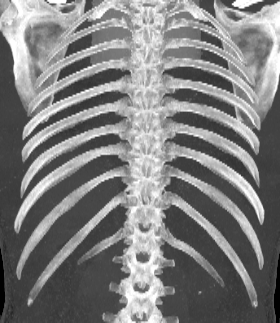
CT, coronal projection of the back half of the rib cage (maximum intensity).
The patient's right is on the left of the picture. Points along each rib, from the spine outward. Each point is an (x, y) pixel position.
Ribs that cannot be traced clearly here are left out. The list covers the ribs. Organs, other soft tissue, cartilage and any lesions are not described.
Right rib 1: (99, 14)
Right rib 3: (118, 23) (97, 26) (76, 36)
Right rib 4: (118, 44) (97, 48) (76, 57)
Right rib 5: (117, 63) (96, 68) (75, 76)
Right rib 6: (117, 85) (96, 90) (75, 99)
Right rib 7: (117, 106) (96, 111) (75, 120)
Right rib 8: (117, 128) (96, 132) (75, 142)
Right rib 9: (117, 149) (96, 152) (75, 164)
Right rib 10: (116, 171) (95, 181) (74, 197)
Right rib 11: (116, 201) (94, 221) (72, 243)
Right rib 12: (114, 238) (93, 251)
Left rib 1: (180, 1)
Left rib 2: (177, 11)
Left rib 3: (177, 23) (218, 34)
Left rib 4: (176, 42) (197, 44) (217, 50)
Left rib 5: (175, 61) (196, 62) (217, 69)
Left rib 6: (175, 83) (196, 85) (217, 93)
Left rib 7: (175, 105) (196, 108) (217, 115)
Left rib 8: (175, 127) (196, 132) (217, 141)
Left rib 9: (175, 150) (196, 155) (216, 166)
Left rib 10: (175, 171) (195, 182) (216, 195)
Left rib 11: (174, 198) (194, 215) (214, 233)
Left rib 12: (173, 241) (193, 253) (213, 272)